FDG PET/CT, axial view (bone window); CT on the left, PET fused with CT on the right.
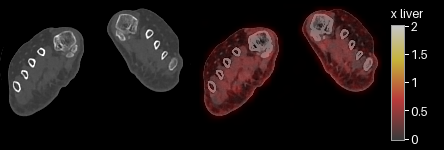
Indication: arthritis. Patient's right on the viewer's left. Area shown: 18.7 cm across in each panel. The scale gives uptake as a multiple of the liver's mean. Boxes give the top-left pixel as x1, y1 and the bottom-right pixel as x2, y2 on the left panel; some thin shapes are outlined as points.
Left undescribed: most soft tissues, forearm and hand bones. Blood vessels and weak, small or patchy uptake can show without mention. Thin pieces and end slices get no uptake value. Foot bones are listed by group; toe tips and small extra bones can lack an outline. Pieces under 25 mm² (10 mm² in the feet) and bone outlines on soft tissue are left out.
Ankle or foot level.
[{"structure": "left metatarsal bones", "location": "x1=115 y1=13 x2=138 y2=39 and x1=169 y1=57 x2=177 y2=70 and x1=145 y1=28 x2=153 y2=38 and x1=154 y1=40 x2=159 y2=49 and x1=162 y1=51 x2=167 y2=59", "uptake": "mean uptake 0.1 times the liver's"}, {"structure": "right metatarsal bones", "location": "x1=52 y1=30 x2=78 y2=56 and x1=20 y1=57 x2=36 y2=79 and x1=13 y1=80 x2=21 y2=92 and x1=37 y1=48 x2=45 y2=56", "uptake": "mean uptake 0.1 times the liver's"}]